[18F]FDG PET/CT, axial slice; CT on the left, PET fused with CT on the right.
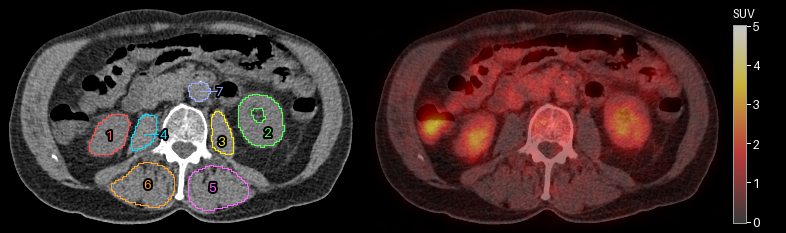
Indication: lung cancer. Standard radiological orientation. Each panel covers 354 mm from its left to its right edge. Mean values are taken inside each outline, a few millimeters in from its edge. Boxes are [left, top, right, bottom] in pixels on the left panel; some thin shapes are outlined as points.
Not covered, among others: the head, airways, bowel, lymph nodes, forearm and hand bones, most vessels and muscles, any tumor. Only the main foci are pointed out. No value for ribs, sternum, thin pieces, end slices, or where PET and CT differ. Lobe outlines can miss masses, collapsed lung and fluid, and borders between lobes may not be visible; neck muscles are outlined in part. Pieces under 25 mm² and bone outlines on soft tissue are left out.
Abdomen.
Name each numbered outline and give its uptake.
1: right kidney, SUVmean 2.1
2: left kidney, SUVmean 1.9
3: left psoas, SUVmean 0.6
4: right psoas, SUVmean 0.5
5: left deep back muscles, SUVmean 0.6
6: right deep back muscles, SUVmean 0.6
7: aorta, SUVmean 1.5
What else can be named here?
Inferior vena cava: [162, 86, 182, 99]
Vertebra: [154, 105, 210, 199]; SUVmean 1.6